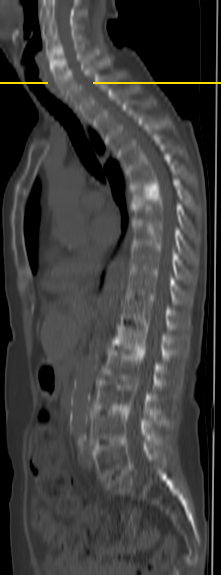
The yellow line on this side view shows where the following axial slice lies.
The line crosses the C7 vertebral body.
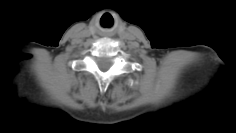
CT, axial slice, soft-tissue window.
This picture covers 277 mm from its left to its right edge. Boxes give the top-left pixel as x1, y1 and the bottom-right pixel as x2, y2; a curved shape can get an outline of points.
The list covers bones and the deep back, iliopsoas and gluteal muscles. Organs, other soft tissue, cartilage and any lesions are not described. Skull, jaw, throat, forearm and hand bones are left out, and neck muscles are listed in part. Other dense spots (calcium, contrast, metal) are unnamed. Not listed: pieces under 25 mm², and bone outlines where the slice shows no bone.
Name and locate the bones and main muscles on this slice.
| Structure | Location |
|---|---|
| part of C6 | x1=98 y1=38 x2=112 y2=43 |
| C7 vertebra | x1=84 y1=43 x2=128 y2=57 |
| part of T1 | outline 85,58 91,60 103,73 116,60 131,63 133,71 115,75 101,92 98,80 90,71 72,68 74,61 |
| left 1st rib | x1=133 y1=63 x2=140 y2=69 |
| left deep back muscles | x1=107 y1=79 x2=127 y2=103 |
| right deep back muscles | x1=77 y1=74 x2=96 y2=99 |